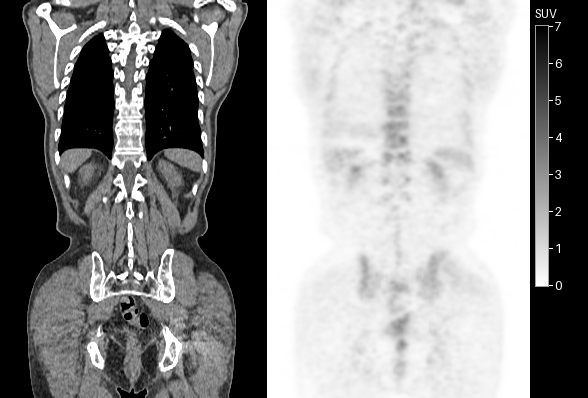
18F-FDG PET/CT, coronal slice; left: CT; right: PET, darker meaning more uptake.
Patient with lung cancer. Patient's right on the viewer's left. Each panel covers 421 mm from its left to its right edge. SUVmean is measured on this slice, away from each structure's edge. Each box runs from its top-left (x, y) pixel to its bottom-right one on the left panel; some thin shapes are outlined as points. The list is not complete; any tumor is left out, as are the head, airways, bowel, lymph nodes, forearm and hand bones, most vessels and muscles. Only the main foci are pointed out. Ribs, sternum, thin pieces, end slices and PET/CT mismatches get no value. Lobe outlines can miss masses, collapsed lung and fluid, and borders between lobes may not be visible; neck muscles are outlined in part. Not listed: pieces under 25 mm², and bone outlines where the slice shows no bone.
The plane lies in the back part of the trunk.
On this slice:
- Left kidney: (158, 160) to (180, 185)
- Right kidney: (79, 163) to (96, 181)
- Liver: (61, 148) to (90, 172); SUVmean 1.4
- Left lower lobe: (145, 54) to (202, 159); SUVmean 0.5
- Right lower lobe: (59, 58) to (112, 157); SUVmean 0.6
- Left upper lobe: (154, 32) to (192, 68) and (164, 30) to (168, 37); SUVmean 0.6
- Right upper lobe: (71, 36) to (108, 80); SUVmean 0.4
- Spleen: (164, 148) to (200, 170); SUVmean 1.3
- Left deep back muscles: (134, 193) to (167, 267) and (135, 0) to (153, 29); SUVmean 0.6
- Right deep back muscles: (91, 205) to (127, 269) and (110, 0) to (129, 31); SUVmean 0.5
- Left gluteus maximus: (187, 272) to (228, 397); SUVmean 0.4
- Right gluteus maximus: (34, 267) to (81, 395); SUVmean 0.4
- Left gluteus medius: (172, 252) to (194, 303); SUVmean 1.0
- Right gluteus medius: (76, 255) to (91, 284); SUVmean 0.5
- Left ilium: (157, 248) to (174, 301); SUVmean 1.7
- Left hip bone: (159, 325) to (180, 371); SUVmean 0.9
- Right ilium: (90, 252) to (103, 301); SUVmean 1.9
- Right ischium: (87, 342) to (102, 367); SUVmean 0.7
- Right hip bone: (96, 329) to (100, 337)
- Sacrum: (101, 270) to (159, 299); SUVmean 1.5
- Left clavicle: (194, 0) to (211, 7)
- Right clavicle: (56, 0) to (69, 5)
- Left scapula: outline (212, 21) (215, 21) (216, 29) (212, 39) (213, 53) (210, 80) (206, 83) (211, 65) (211, 39) (201, 27) (201, 24) (208, 24) and (217, 0) to (235, 10) and (195, 17) to (197, 22); SUVmean 0.6
- Right scapula: outline (45, 2) (47, 2) (50, 8) (48, 13) (50, 20) (53, 21) (59, 28) (68, 28) (72, 24) (74, 24) (75, 26) (74, 29) (71, 29) (58, 39) (55, 60) (55, 72) (58, 85) (54, 85) (54, 56) (56, 52) (56, 38) (51, 31) (48, 21) (43, 16) (40, 16) (37, 12) (37, 8); SUVmean 0.8
- Vertebrae (parts of 17 levels): (130, 0) to (133, 7) and (130, 13) to (135, 20) and (150, 19) to (154, 23) and (129, 23) to (139, 33) and (115, 30) to (152, 44) and (115, 45) to (129, 57) and (136, 45) to (147, 55) and (120, 56) to (125, 65) and (135, 56) to (140, 67) and (120, 71) to (123, 80) and (134, 71) to (136, 82) and (120, 88) to (124, 102) and (132, 88) to (137, 102) and (118, 103) to (141, 119) and (115, 120) to (141, 132) and (115, 133) to (141, 149) and (113, 152) to (143, 168) and (113, 175) to (125, 196) and (132, 175) to (145, 198) and (115, 191) to (120, 202) and (137, 191) to (143, 200) and (103, 197) to (105, 200) and (126, 203) to (133, 217) and (128, 223) to (131, 239) and (128, 242) to (133, 256) and (128, 259) to (131, 267); SUVmean 2.0
- Right ribs: outline (98, 23) (105, 23) (105, 25) (103, 25) (102, 27) (98, 27) (97, 29) (94, 29) (93, 31) (85, 35) (79, 42) (85, 32) (89, 28) and (104, 30) to (112, 38) and (108, 43) to (116, 50) and (71, 47) to (80, 59) and (112, 54) to (117, 63) and (65, 64) to (72, 74) and (114, 68) to (118, 78) and (61, 77) to (69, 87) and (115, 83) to (118, 95) and (59, 92) to (65, 102) and (115, 99) to (117, 108) and (57, 107) to (62, 117) and (54, 130) to (59, 140) and (56, 150) to (58, 162) and (112, 160) to (114, 164) and (64, 175) to (67, 187)
- Left ribs: outline (160, 19) (168, 19) (169, 21) (172, 21) (173, 23) (177, 24) (178, 26) (180, 26) (180, 29) (183, 33) (181, 33) (172, 25) (167, 25) (166, 23) (160, 22) and (152, 30) to (159, 38) and (189, 43) to (197, 55) and (147, 45) to (153, 52) and (142, 56) to (147, 65) and (193, 62) to (200, 72) and (139, 69) to (144, 80) and (196, 77) to (201, 87) and (138, 83) to (141, 93) and (198, 92) to (203, 102) and (139, 98) to (142, 106) and (198, 111) to (202, 123) and (201, 133) to (206, 145) and (203, 160) to (206, 172) and (193, 184) to (196, 192)